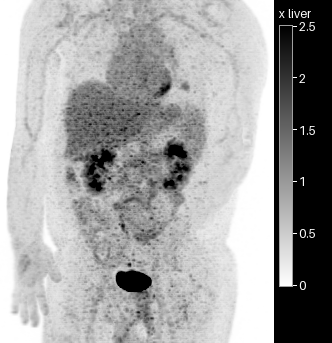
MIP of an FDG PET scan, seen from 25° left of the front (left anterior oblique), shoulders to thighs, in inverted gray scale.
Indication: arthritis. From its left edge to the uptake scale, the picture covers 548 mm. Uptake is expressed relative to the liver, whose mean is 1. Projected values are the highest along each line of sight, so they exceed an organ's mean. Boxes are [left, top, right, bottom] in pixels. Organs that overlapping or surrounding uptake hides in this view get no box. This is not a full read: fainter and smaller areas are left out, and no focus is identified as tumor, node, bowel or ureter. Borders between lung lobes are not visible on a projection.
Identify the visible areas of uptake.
Heart [103, 49, 175, 98]: peak over 2.5 x liver, where the scale ends. The liver is at [59, 79, 165, 163], projected value about 1.4 x the liver's mean. The spleen is at [159, 98, 207, 170], projected value about 1.0 x the liver's mean. Left kidney [157, 136, 194, 195]: peak over 2.5 x liver, where the scale ends. Right kidney, [78, 144, 119, 198], peak over 2.5 x liver, where the scale ends. Urinary bladder, [114, 269, 152, 296], peak over 2.5 x liver, where the scale ends.